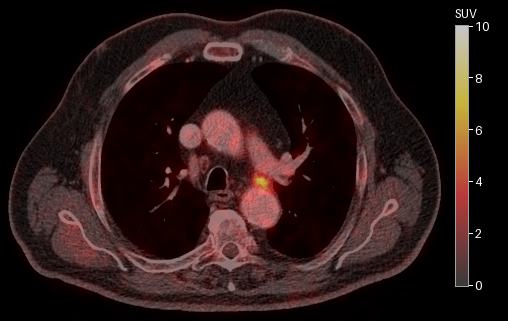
[18F]FDG PET/CT, transverse slice; PET fused with CT.
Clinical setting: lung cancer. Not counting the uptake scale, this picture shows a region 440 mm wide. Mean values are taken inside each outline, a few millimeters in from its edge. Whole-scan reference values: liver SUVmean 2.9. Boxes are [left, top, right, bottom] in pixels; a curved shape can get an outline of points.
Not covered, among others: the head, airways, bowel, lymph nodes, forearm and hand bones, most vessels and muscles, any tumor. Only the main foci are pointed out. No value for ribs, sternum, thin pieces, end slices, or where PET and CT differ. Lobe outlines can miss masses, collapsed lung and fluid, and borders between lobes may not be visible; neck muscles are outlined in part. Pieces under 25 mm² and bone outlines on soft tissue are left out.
Thoracic level.
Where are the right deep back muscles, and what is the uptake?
At [186, 267, 224, 288]; SUVmean 0.8.
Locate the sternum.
At [203, 42, 242, 60].
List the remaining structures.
Left deep back muscles: [236, 267, 272, 288]; SUVmean 0.6
Vertebrae (parts of two levels): [192, 212, 266, 270] and [229, 281, 234, 290]; SUVmean 1.5
Pulmonary artery: [246, 136, 279, 177]; SUVmean 2.0, below the liver
Left ribs: [284, 49, 311, 70] and [339, 89, 362, 123] and [356, 152, 366, 192] and [252, 241, 255, 249] and [327, 243, 341, 259] and [299, 261, 324, 268]
Right upper lobe: [102, 64, 225, 246]; SUVmean 0.5, well below the liver
Left upper lobe: [253, 66, 355, 220]; SUVmean 0.5, well below the liver
Aorta: [202, 110, 242, 155] and [240, 187, 279, 228]; SUVmean 2.0, below the liver
Left scapula: outline 390,199 396,201 397,207 382,216 374,224 369,239 359,249 349,253 338,266 339,258 343,254 355,249 367,238 371,224
Right lower lobe: [140, 209, 207, 257]; SUVmean 0.5, well below the liver
Right scapula: outline 62,210 70,212 80,223 88,240 95,246 114,254 123,268 112,255 92,247 77,225 64,222 59,216
Left lower lobe: [268, 203, 341, 257]; SUVmean 0.5, well below the liver
Right ribs: [125, 59, 162, 91] and outline 97,136 99,192 102,212 110,231 97,214 89,191 89,167 and outline 209,237 211,244 206,252 185,268 173,271 146,271 126,255 133,253 153,261 175,260 204,244
A focus of increased uptake lies in the chest, left of the midline, next to the aorta and the pulmonary artery, at [253, 176, 269, 190]; peak SUV 6.9 in this picture.